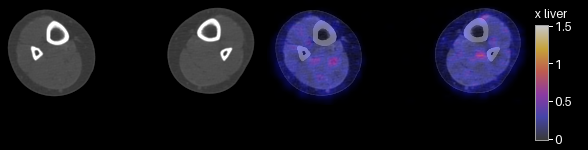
[18F]FDG PET/CT, transverse slice (bone window); CT on the left, PET fused with CT on the right.
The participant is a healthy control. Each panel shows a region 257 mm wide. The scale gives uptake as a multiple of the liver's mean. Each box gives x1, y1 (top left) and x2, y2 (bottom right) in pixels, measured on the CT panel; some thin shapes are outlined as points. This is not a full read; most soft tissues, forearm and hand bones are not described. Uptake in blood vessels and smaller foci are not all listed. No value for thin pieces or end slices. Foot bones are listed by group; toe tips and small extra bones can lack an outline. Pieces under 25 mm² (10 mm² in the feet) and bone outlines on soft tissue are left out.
Lower legs.
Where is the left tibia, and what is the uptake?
At x1=197 y1=18 x2=221 y2=42; mean uptake 0.1 times the liver's.
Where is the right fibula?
At x1=30 y1=46 x2=42 y2=60.
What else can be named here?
Right tibia: x1=45 y1=20 x2=68 y2=46; mean uptake 0.1 times the liver's
Left fibula: x1=220 y1=47 x2=232 y2=60